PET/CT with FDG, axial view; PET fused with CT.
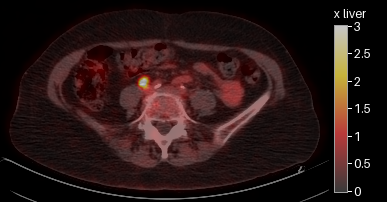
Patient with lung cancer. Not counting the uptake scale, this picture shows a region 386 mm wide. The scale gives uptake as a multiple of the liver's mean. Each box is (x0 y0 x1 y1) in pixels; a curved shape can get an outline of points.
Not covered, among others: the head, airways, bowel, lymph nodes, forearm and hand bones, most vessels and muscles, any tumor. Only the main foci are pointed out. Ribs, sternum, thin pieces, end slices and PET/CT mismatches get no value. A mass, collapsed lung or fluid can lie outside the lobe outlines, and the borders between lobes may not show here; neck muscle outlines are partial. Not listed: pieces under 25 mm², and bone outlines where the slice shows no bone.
Lower abdomen, at the iliac crests.
The left iliac artery is at (178 85 186 93). The right iliac artery is at (153 80 160 87). Left iliac vein at (160 86 179 95). Right common iliac vein: (143 85 153 94). The left paraspinal muscles are at (170 141 213 165), about 0.3 x liver. Right paraspinal muscles, (108 136 158 166), about 0.3 x liver. Left psoas muscle (190 91 214 113): about 0.3 x liver. The right psoas muscle is at (120 87 140 111), about 0.3 x liver. Left iliac bone outline 265,94 268,94 268,98 255,114 222,144 215,141 219,127 239,116: about 0.4 x liver. The vertebra is at outline 156,93 178,99 186,115 195,122 188,122 182,129 184,132 171,140 165,157 162,157 162,149 158,143 146,137 143,128 138,125 130,126 143,113 147,100, about 0.6 x liver.
There is increased uptake outside the named organs at (139 78 147 86) (peak above the display maximum of 3 x liver).